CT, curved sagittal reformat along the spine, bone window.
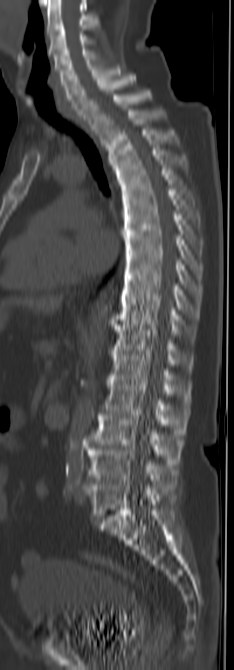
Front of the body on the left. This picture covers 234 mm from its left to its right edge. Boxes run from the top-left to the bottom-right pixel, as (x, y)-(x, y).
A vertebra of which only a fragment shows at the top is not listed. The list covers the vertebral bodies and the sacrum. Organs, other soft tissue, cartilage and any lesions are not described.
The vertebral bodies shown are:
C2: (47, 0)-(63, 34) (only partly shown)
C3: (50, 34)-(66, 49)
C4: (54, 53)-(69, 65)
C5: (61, 68)-(74, 79)
C6: (66, 80)-(82, 95)
C7: (73, 95)-(89, 111)
T1: (87, 108)-(103, 125)
T2: (96, 120)-(117, 141)
T3: (109, 135)-(130, 156)
T4: (115, 155)-(141, 176)
T5: (122, 170)-(150, 194)
T6: (124, 190)-(157, 214)
T7: (124, 215)-(158, 234)
T8: (125, 235)-(162, 254)
T9: (126, 255)-(161, 276)
T10: (122, 278)-(159, 299)
T11: (122, 300)-(157, 324)
T12: (117, 325)-(155, 349)
L1: (113, 355)-(149, 384)
L2: (106, 390)-(142, 414)
L3: (97, 415)-(136, 444)
L4: (90, 450)-(132, 475)
L5: (88, 483)-(128, 514)
Sacrum and coccyx: (101, 510)-(197, 649)